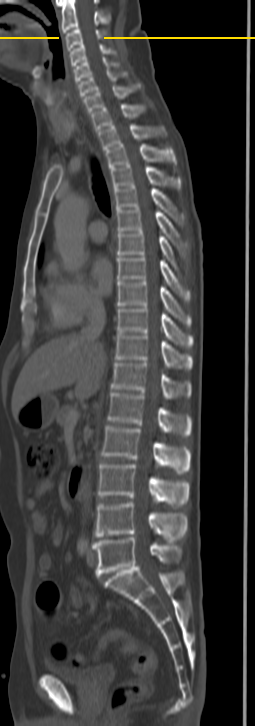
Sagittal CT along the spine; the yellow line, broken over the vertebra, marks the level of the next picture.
The slice is at C3.
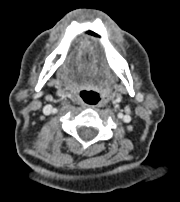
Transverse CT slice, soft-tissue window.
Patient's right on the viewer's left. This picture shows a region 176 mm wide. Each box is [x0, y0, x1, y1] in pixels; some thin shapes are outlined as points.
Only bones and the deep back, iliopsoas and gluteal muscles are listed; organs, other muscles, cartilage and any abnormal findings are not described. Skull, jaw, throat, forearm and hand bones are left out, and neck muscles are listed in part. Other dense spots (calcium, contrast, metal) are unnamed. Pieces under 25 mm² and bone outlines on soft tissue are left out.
C3 vertebra at [61, 110, 115, 149].